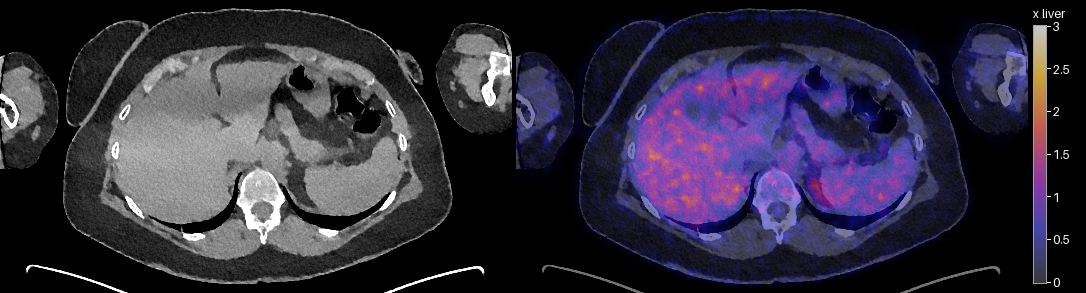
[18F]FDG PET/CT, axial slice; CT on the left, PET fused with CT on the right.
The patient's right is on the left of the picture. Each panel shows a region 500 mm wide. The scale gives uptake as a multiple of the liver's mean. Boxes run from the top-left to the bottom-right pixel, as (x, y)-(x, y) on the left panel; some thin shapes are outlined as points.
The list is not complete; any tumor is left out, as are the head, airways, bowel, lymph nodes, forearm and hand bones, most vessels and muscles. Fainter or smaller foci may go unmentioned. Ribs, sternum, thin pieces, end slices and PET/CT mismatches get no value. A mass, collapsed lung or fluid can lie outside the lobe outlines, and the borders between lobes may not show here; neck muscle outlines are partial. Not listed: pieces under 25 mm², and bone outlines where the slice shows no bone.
Lower chest and upper abdomen.
The liver is at (120, 61)-(294, 222), mean uptake on this slice 1.1 times the whole liver's mean. Left lower lobe: outline (285, 193) (299, 210) (325, 217) (358, 216) (383, 202) (364, 218) (343, 229) (332, 229) (302, 218). Right lower lobe at outline (235, 190) (231, 212) (211, 229) (184, 232) (169, 225) (188, 225) (214, 219) (229, 206). The pancreas is at (275, 104)-(301, 138), mean uptake 0.6 times the liver's. The spleen is at (305, 134)-(397, 215), mean uptake 0.9 times the liver's. Stomach (285, 62)-(329, 116) and (290, 137)-(324, 161): mean uptake 0.6 times the liver's. Aorta, (261, 144)-(284, 170), mean uptake 0.9 times the liver's. Inferior vena cava, (224, 142)-(248, 159), mean uptake 0.6 times the liver's. Portal and splenic vein at (192, 117)-(218, 130). Left deep back muscles (271, 222)-(328, 253): mean uptake 0.2 times the liver's. The right deep back muscles are at (200, 223)-(257, 256), mean uptake 0.2 times the liver's. The left humerus is at (482, 51)-(511, 104), mean uptake 0.2 times the liver's. Right humerus (0, 94)-(19, 127): mean uptake 0.2 times the liver's. The vertebrae (parts of two levels) are at (236, 170)-(283, 227) and (249, 220)-(278, 242), mean uptake 0.8 times the liver's. Right ribs at (120, 105)-(130, 119) and (112, 142)-(117, 157) and (126, 195)-(143, 218) and (183, 234)-(204, 239). Left ribs: (386, 100)-(394, 116) and (400, 134)-(405, 150) and (380, 191)-(394, 210) and (319, 229)-(337, 236).